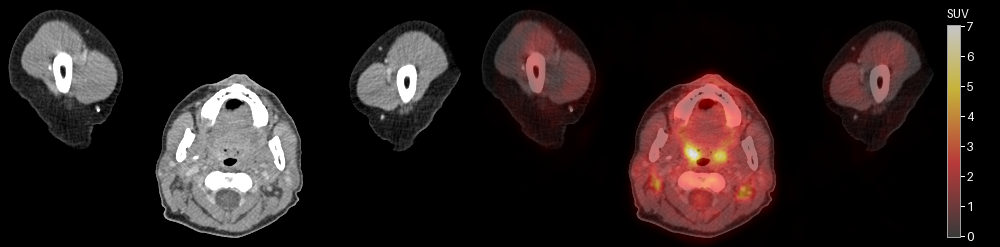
FDG PET/CT, axial slice; CT on the left, PET fused with CT on the right.
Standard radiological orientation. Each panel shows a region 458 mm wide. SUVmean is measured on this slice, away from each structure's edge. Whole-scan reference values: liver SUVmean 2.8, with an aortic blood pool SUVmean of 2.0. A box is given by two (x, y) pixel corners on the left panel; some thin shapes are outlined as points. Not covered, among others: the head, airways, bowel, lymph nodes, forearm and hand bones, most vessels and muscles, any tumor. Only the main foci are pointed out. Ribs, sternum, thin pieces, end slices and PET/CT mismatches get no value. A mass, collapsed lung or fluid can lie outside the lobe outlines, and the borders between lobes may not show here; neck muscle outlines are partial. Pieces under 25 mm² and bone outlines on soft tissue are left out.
Level of the upper cervical spine.
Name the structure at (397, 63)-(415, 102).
Left humerus, mean SUV 0.9.
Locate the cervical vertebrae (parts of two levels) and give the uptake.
At (210, 171)-(250, 190) and (205, 174)-(210, 184); mean SUV 3.0.
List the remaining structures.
Right humerus: (53, 52)-(71, 92); mean SUV 1.5
There is a focus of increased uptake at the level of the upper neck, near the midline, in front of the spine (peak above the display maximum of SUV 7), at (211, 142)-(228, 163). Focal uptake at the level of the upper neck, left of the midline, in front of the spine, at (240, 150)-(253, 161): SUV up to 5.7 here.